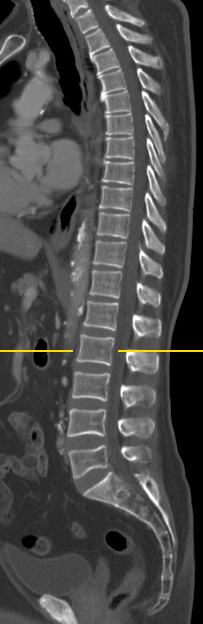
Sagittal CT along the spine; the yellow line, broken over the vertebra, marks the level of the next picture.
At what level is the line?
The line crosses the L2 vertebral body.
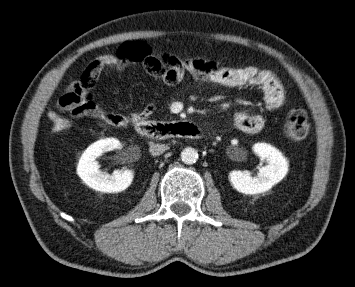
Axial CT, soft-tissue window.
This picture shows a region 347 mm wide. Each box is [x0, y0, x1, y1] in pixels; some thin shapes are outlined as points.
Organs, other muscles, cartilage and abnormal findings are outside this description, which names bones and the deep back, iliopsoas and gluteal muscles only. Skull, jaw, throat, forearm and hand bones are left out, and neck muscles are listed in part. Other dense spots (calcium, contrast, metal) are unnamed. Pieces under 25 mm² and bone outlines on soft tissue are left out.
[{"structure": "L2 vertebra", "location": "outline 173,168 185,168 198,174 203,187 198,207 204,215 220,224 184,218 178,238 178,219 175,217 135,221 159,209 163,203 161,182 167,171"}, {"structure": "right 12th rib", "location": "[61, 213, 71, 220]"}, {"structure": "left deep back muscles", "location": "[184, 224, 259, 260]"}, {"structure": "right deep back muscles", "location": "[99, 224, 174, 260]"}, {"structure": "left psoas", "location": "[204, 174, 222, 212]"}, {"structure": "right psoas", "location": "[139, 178, 155, 209]"}]